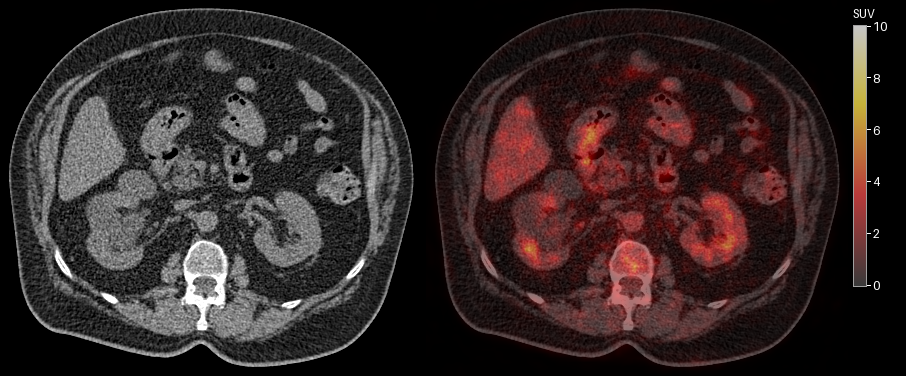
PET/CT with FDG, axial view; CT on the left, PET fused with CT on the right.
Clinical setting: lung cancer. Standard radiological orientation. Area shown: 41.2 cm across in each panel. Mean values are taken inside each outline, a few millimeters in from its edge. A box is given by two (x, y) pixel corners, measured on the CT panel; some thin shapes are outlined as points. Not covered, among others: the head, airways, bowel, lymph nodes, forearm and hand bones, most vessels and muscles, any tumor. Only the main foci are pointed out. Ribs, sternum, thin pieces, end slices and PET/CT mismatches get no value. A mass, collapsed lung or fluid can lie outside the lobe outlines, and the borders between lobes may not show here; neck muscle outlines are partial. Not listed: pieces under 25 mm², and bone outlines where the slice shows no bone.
The slice passes through the abdomen.
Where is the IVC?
At (175, 200)-(191, 210).
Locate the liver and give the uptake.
At (58, 95)-(125, 200) and (169, 54)-(176, 59); mean SUV 2.4.
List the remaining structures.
Stomach with its contents: (150, 106)-(191, 139); mean SUV 2.4; within 1 cm of its outline or inside it: SUV up to 5.7 here
Left kidney: (254, 191)-(320, 267); mean SUV 3.0, above the liver
Vertebrae (parts of two levels): (181, 240)-(226, 307) and outline (192, 295) (197, 295) (203, 300) (210, 297) (217, 297) (219, 300) (219, 304) (212, 302) (205, 306) (203, 312) (203, 319) (206, 322) (205, 328) (198, 328) (201, 311) (196, 304) (189, 302); mean SUV 3.1
Left paraspinal muscles: (210, 298)-(279, 337); mean SUV 0.9
Right paraspinal muscles: (127, 298)-(196, 331); mean SUV 1.0
Left ribs: (347, 258)-(363, 277) and (283, 300)-(300, 307)
Left psoas muscle: (232, 255)-(246, 284)
Right kidney: (87, 192)-(143, 268); mean SUV 2.0, below the liver
Pancreas: (174, 148)-(202, 190); mean SUV 1.8, below the liver
Right ribs: (55, 248)-(71, 276) and (101, 292)-(116, 302)
Right psoas muscle: (164, 255)-(179, 281); mean SUV 1.1
Aorta: (197, 211)-(217, 231); mean SUV 2.5, similar to the liver
On PET there is increased uptake at (288, 200)-(293, 204), (291, 234)-(308, 249) and (299, 214)-(305, 220), in or next to the left kidney (highest among them: SUV up to 5.3 here). On PET there is increased uptake at (98, 243)-(110, 259), in or next to the right kidney (SUV up to 5.7 here).